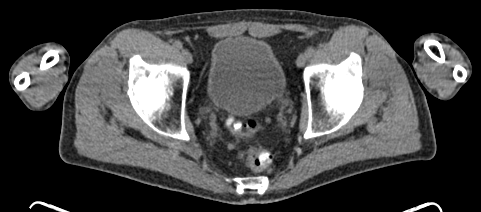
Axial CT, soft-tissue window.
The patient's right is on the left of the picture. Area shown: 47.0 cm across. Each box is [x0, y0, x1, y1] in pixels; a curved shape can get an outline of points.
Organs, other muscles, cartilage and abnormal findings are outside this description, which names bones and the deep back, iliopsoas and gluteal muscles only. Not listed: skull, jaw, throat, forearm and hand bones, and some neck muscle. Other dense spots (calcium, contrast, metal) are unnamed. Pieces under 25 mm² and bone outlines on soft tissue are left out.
Pelvis.
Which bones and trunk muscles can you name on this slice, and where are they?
| Structure | Location |
|---|---|
| left ilium and acetabulum | [303, 52, 363, 139] |
| right ilium and acetabulum | [128, 55, 188, 140] |
| sacrum | [234, 176, 268, 194] |
| left gluteus maximus | outline 410,121 416,130 413,148 353,158 323,169 299,183 280,183 280,178 296,162 316,150 387,132 |
| right gluteus maximus | outline 82,128 97,135 122,136 178,156 215,176 224,186 216,191 139,164 91,157 79,146 |
| left gluteus medius | [368, 55, 412, 134] |
| right gluteus medius | [76, 64, 115, 134] |
| left gluteus minimus | [353, 56, 382, 123] |
| right gluteus minimus | [103, 59, 142, 126] |
| left iliopsoas | [313, 32, 361, 61] |
| right iliopsoas | [120, 32, 181, 64] |